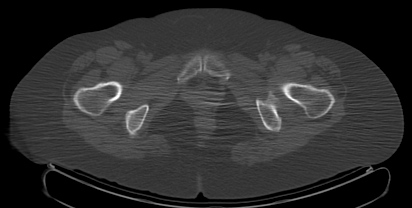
Transverse CT slice, bone window.
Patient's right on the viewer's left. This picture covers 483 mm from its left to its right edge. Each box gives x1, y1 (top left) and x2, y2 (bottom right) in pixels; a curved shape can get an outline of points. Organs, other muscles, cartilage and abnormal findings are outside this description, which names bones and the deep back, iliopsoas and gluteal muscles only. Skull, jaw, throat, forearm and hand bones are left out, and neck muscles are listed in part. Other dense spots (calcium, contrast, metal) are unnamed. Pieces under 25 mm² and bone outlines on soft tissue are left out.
Pelvic level.
[{"structure": "left ischium", "location": "x1=256 y1=98 x2=281 y2=131"}, {"structure": "left pubic bone", "location": "x1=203 y1=54 x2=230 y2=80"}, {"structure": "right ischium", "location": "x1=125 y1=104 x2=148 y2=135"}, {"structure": "right pubic bone", "location": "x1=177 y1=54 x2=201 y2=83"}, {"structure": "left femur", "location": "x1=280 y1=80 x2=334 y2=117"}, {"structure": "right femur", "location": "x1=73 y1=80 x2=124 y2=115"}, {"structure": "left gluteus maximus", "location": "x1=234 y1=124 x2=327 y2=164"}, {"structure": "right gluteus maximus", "location": "x1=67 y1=115 x2=167 y2=157"}, {"structure": "left iliopsoas", "location": "x1=277 y1=56 x2=304 y2=78"}, {"structure": "right iliopsoas", "location": "x1=109 y1=57 x2=134 y2=77"}]